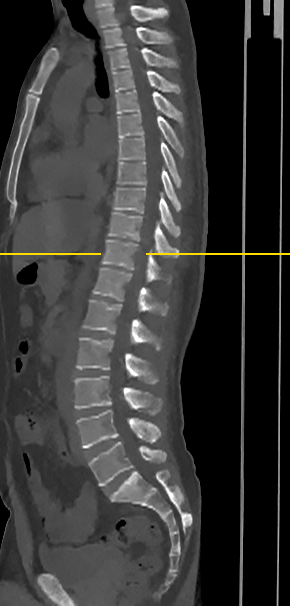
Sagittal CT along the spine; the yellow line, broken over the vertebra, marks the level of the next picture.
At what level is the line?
The line runs through the body of T11.
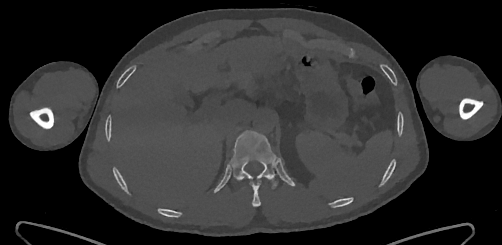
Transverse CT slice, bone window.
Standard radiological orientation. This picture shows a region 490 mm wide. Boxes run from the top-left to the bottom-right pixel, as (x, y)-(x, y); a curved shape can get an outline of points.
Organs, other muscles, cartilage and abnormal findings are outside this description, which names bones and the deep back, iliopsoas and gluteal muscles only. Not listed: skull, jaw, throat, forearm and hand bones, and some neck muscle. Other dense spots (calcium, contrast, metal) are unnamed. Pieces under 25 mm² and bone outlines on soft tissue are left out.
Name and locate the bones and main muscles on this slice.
[{"structure": "part of T10", "location": "(252, 184)-(261, 206)"}, {"structure": "T11 vertebra", "location": "(231, 131)-(277, 188)"}, {"structure": "left 6th rib", "location": "(348, 49)-(354, 57)"}, {"structure": "left 7th rib", "location": "(379, 64)-(397, 84)"}, {"structure": "left 8th rib", "location": "(398, 112)-(403, 135)"}, {"structure": "left 9th rib", "location": "(379, 159)-(395, 186)"}, {"structure": "left 10th rib", "location": "(328, 197)-(354, 207)"}, {"structure": "left 11th rib", "location": "(274, 158)-(295, 186)"}, {"structure": "right 7th rib", "location": "(117, 65)-(135, 88)"}, {"structure": "right 8th rib", "location": "(105, 115)-(110, 140)"}, {"structure": "right 9th rib", "location": "(113, 167)-(129, 194)"}, {"structure": "right 10th rib", "location": "(157, 209)-(181, 217)"}, {"structure": "right 11th rib", "location": "(214, 163)-(232, 192)"}, {"structure": "left humerus", "location": "(460, 97)-(483, 120)"}, {"structure": "right humerus", "location": "(30, 108)-(55, 130)"}, {"structure": "left deep back muscles", "location": "(261, 187)-(321, 218)"}, {"structure": "right deep back muscles", "location": "(196, 186)-(250, 220)"}]